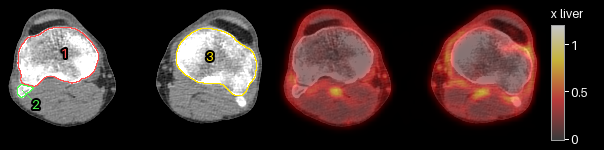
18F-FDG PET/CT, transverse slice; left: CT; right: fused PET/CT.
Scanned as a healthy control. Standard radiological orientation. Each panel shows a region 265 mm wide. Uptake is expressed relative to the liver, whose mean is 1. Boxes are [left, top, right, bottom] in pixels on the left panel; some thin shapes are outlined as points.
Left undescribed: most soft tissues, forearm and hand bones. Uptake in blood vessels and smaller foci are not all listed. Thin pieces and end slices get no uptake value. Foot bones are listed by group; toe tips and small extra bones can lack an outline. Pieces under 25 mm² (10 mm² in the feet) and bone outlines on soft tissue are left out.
At or near the knees.
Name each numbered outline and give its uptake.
1: right tibia, mean uptake 0.1 times the liver's
2: right fibula
3: left tibia, mean uptake 0.1 times the liver's
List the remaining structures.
Left fibula: [235, 96, 246, 106]